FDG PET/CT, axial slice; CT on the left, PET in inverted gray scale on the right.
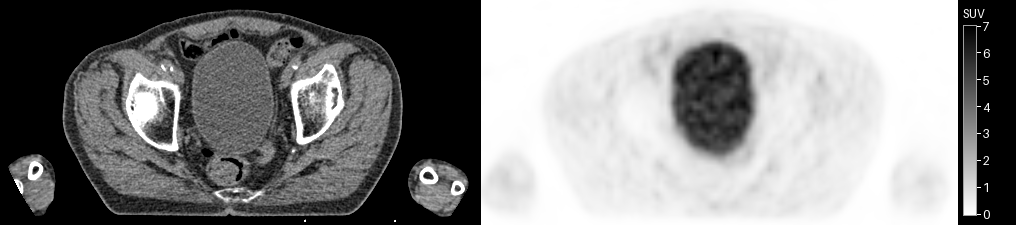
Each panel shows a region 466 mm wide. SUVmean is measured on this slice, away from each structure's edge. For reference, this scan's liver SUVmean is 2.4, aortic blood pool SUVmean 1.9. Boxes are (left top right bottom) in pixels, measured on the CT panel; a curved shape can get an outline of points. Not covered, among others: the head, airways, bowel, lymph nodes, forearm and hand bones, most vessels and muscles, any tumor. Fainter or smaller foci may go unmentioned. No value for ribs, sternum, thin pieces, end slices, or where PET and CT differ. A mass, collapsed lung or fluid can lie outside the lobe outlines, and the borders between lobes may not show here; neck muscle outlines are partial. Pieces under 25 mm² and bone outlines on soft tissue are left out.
The slice passes through the pelvis.
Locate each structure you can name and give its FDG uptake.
Structures:
- Bladder: (192 43 272 136); peak above the display maximum of SUV 7
- Left external iliac artery: (290 55 301 68)
- Right external iliac or femoral artery: (161 59 172 70)
- Left external iliac vein: (281 66 292 87)
- Right external iliac vein: (171 68 184 84)
- Left gluteus maximus: outline 379,122 383,122 384,130 377,153 351,190 341,195 290,204 270,198 276,189 291,180 309,176 321,166 343,157 360,145; mean SUV 0.5
- Right gluteus maximus: outline 84,131 113,154 140,163 161,176 197,186 209,194 209,199 148,198 119,190 108,182 88,155; mean SUV 0.6
- Left gluteus medius: outline 368,68 378,68 386,77 381,121 360,144 332,156 322,156 322,146 343,132 364,105; mean SUV 0.6
- Right gluteus medius: outline 88,75 97,80 98,108 103,118 128,148 143,152 144,158 132,151 104,147 85,130 79,114 78,89 81,80; mean SUV 0.7
- Left gluteus minimus: outline 355,62 363,66 360,102 337,133 325,136 347,98 348,69; mean SUV 0.8
- Right gluteus minimus: outline 107,72 113,77 115,99 138,138 124,133 105,111 102,79; mean SUV 0.7
- Left iliopsoas muscle: (298 43 347 76); mean SUV 0.8
- Right iliopsoas muscle: (119 52 169 81); mean SUV 0.7
- Left iliac bone and acetabulum: (291 65 343 144); mean SUV 0.6
- Right iliac bone and acetabulum: (127 74 180 150); mean SUV 0.4
- Sacrum: (216 188 261 200); mean SUV 0.6
Increased uptake in or close to the bladder lies at (192 43 271 153); peak above the display maximum of SUV 7.